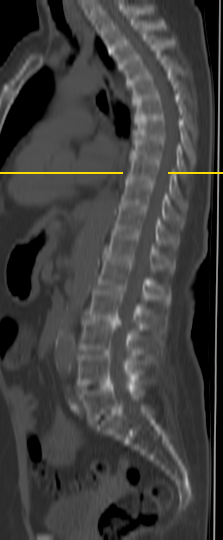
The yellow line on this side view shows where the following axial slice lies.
The line crosses the T9 vertebral body.
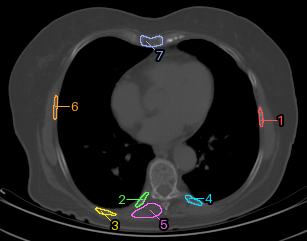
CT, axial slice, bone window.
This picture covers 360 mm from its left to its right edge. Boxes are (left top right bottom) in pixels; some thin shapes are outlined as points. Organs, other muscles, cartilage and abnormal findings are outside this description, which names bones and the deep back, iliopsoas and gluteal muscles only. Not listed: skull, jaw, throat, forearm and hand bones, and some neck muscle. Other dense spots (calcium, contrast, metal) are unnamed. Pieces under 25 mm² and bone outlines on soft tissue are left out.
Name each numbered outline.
1: left 7th rib
2: right 9th rib
3: right 8th rib
4: left 9th rib
5: right deep back muscles
6: right 6th rib
7: sternum
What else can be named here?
Part of T8: (162 202 168 209)
T9 vertebra: (149 160 180 199)
Left 5th rib: (223 47 239 60)
Left 6th rib: (249 72 256 87)
Left 8th rib: (246 151 262 186)
Right 5th rib: (70 40 85 59)
Right 7th rib: (57 149 68 178)
Left deep back muscles: (170 202 204 215)